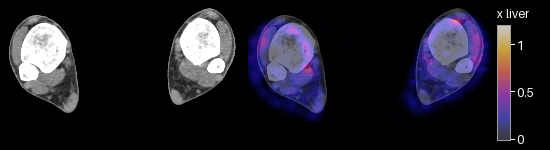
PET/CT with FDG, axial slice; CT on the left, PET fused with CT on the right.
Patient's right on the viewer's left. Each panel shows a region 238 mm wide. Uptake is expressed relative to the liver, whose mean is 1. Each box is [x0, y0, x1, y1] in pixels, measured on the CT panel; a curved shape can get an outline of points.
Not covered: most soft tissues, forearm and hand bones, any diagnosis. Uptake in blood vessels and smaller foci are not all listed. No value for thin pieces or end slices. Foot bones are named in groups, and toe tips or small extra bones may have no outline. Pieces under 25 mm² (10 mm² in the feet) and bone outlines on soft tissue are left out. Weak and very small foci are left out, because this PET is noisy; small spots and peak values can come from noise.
Lower legs.
[{"structure": "left fibula", "location": "[207, 57, 224, 73]", "uptake": "mean uptake 0.2 times the liver's"}, {"structure": "right fibula", "location": "[19, 63, 38, 80]", "uptake": "mean uptake 0.2 times the liver's"}, {"structure": "left tibia", "location": "[179, 18, 220, 65]", "uptake": "mean uptake 0.1 times the liver's"}, {"structure": "right tibia", "location": "[20, 23, 66, 72]", "uptake": "mean uptake 0.1 times the liver's"}]